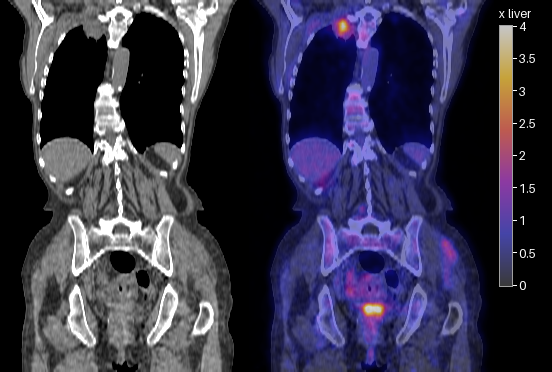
PET/CT with FDG, coronal slice; CT on the left, PET fused with CT on the right.
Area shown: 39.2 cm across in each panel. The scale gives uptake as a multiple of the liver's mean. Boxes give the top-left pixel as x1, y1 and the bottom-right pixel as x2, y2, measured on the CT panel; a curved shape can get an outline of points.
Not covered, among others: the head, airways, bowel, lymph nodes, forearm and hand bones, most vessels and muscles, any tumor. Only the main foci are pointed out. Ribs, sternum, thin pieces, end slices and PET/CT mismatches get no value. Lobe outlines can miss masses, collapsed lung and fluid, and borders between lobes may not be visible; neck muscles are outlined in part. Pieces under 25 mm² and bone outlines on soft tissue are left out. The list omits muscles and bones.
The plane lies in the back part of the trunk.
Liver x1=43 y1=138 x2=90 y2=180: here 1.1 times the whole liver's mean. The lower lobe of the left lung is at x1=120 y1=56 x2=182 y2=152, about 0.3 x liver. Lower lobe of the right lung, x1=40 y1=44 x2=106 y2=149, about 0.3 x liver. Upper lobe of the left lung, x1=123 y1=13 x2=183 y2=87, about 0.2 x liver. Upper lobe of the right lung x1=53 y1=25 x2=105 y2=58: about 0.4 x liver. Spleen x1=154 y1=144 x2=177 y2=165: about 0.9 x liver. The aorta is at x1=111 y1=47 x2=129 y2=90, about 0.8 x liver.
There is a focus of increased uptake in the lower neck or upper chest, right of the midline, next to the upper lobe of the right lung and a right rib (peak above the display maximum of 4 x liver), at x1=85 y1=19 x2=104 y2=37.
Further areas of uptake in the abdomen or pelvis: x1=113 y1=303 x2=135 y2=315; peak above the display maximum of 4 x liver.